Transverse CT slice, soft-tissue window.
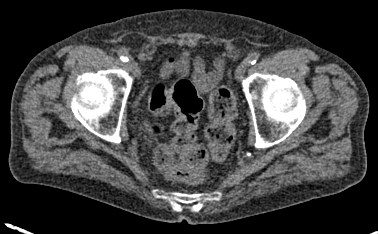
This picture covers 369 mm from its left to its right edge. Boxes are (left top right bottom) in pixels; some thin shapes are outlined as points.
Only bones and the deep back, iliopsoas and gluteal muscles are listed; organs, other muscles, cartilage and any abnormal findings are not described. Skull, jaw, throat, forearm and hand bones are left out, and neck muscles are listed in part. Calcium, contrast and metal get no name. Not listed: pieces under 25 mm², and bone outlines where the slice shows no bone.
The slice passes through the pelvis.
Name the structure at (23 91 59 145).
Right gluteus medius.
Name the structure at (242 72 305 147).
Left ilium and acetabulum.
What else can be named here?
Right gluteus maximus: outline 35,146 68,149 98,157 147,189 150,198 140,198 124,188 88,176 37,167 31,156
Left iliopsoas: (254 51 307 73)
Right iliopsoas: (68 46 119 67)
Right ilium and acetabulum: (74 69 131 142)
Left femur: (269 89 292 110)
Right femur: (81 85 102 107)
Sacrum: (152 189 221 210)
Left gluteus medius: (309 86 352 150)
Left gluteus maximus: outline 340,142 347,146 347,159 344,168 336,175 294,182 241,204 231,201 234,191 264,176 282,160 299,154 315,154
Right gluteus minimus: outline 54,86 58,98 81,123 82,130 74,130 63,124 49,107 49,92
Left gluteus minimus: outline 317,79 327,82 327,104 318,121 304,136 288,142 286,140 313,107